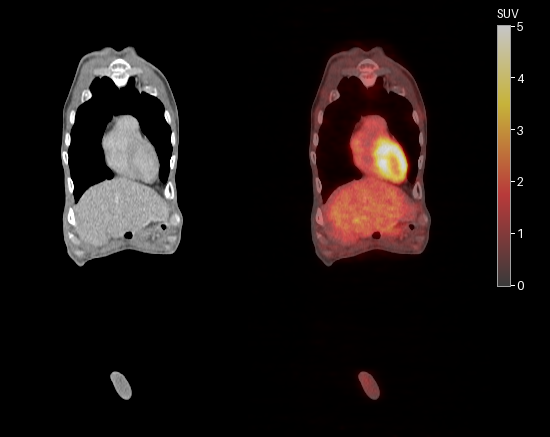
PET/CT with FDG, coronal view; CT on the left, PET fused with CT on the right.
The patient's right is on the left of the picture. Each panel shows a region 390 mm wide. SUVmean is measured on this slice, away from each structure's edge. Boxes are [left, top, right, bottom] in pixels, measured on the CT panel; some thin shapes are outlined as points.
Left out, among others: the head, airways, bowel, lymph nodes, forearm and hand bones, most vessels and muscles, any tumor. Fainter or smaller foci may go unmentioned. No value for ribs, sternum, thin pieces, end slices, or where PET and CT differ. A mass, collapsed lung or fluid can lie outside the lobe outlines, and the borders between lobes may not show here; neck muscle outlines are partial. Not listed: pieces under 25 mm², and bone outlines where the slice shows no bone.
The plane lies in the front part of the trunk.
[{"structure": "liver", "location": "[75, 176, 167, 245]", "uptake": "SUVmean 2.0"}, {"structure": "right lower lobe", "location": "[68, 158, 105, 200]", "uptake": "SUVmean 0.3"}, {"structure": "right middle lobe", "location": "[68, 116, 112, 177]", "uptake": "SUVmean 0.3"}, {"structure": "left upper lobe", "location": "outline 129,79 133,79 133,87 139,94 144,92 148,96 158,99 162,105 163,119 170,129 171,144 168,161 169,168 164,181 159,175 162,165 160,164 158,150 145,131 142,130 138,118 133,113 117,113 121,102 120,90 126,87", "uptake": "SUVmean 0.3"}, {"structure": "right upper lobe", "location": "[75, 77, 117, 119]", "uptake": "SUVmean 0.3"}, {"structure": "myocardium", "location": "outline 142,137 149,139 154,144 159,156 159,173 154,181 140,179 129,158 132,144", "uptake": "SUVmean 4.7"}, {"structure": "left ventricle", "location": "[138, 144, 156, 179]", "uptake": "SUVmean 3.3"}, {"structure": "right ventricle", "location": "[101, 114, 142, 179]", "uptake": "SUVmean 1.9"}, {"structure": "sternum", "location": "[110, 58, 128, 85]"}, {"structure": "right ribs", "location": "[81, 92, 84, 100] and [70, 113, 73, 123] and [65, 133, 69, 143] and [62, 152, 67, 162] and [68, 178, 72, 190] and [68, 208, 72, 222]"}, {"structure": "left ribs", "location": "[152, 92, 156, 95] and [164, 113, 169, 123] and [171, 133, 173, 143] and [170, 156, 173, 166] and [165, 182, 173, 198]"}]